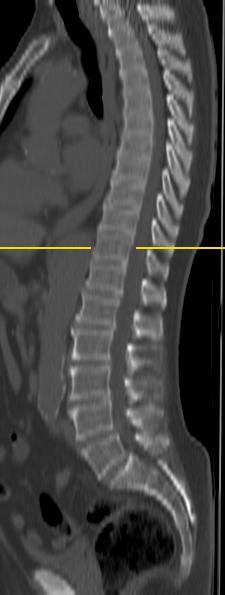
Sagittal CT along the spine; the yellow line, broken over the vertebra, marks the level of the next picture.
The line runs through the body of T11.
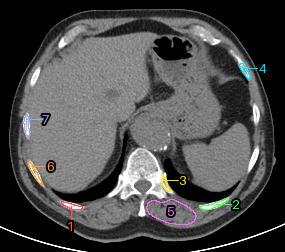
Axial CT, soft-tissue window.
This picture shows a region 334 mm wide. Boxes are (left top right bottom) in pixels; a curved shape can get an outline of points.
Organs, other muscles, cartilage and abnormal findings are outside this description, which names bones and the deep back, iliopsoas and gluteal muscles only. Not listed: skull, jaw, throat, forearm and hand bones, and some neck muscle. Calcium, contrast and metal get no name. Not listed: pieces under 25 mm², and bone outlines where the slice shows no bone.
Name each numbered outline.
1: right 10th rib
2: left 10th rib
3: left 11th rib
4: left 7th rib
5: left deep back muscles
6: right 9th rib
7: right 8th rib
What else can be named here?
Part of T10: (139 201 144 215)
T11 vertebra: (121 149 165 199)
Left 8th rib: (253 104 258 123)
Left 9th rib: (248 147 258 171)
Right 7th rib: (31 68 39 85)
Right 11th rib: (107 175 124 196)
Right deep back muscles: (86 200 137 226)